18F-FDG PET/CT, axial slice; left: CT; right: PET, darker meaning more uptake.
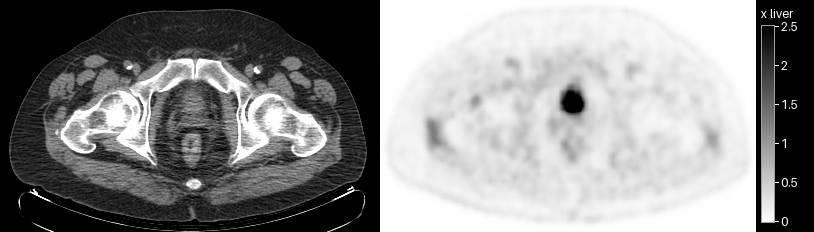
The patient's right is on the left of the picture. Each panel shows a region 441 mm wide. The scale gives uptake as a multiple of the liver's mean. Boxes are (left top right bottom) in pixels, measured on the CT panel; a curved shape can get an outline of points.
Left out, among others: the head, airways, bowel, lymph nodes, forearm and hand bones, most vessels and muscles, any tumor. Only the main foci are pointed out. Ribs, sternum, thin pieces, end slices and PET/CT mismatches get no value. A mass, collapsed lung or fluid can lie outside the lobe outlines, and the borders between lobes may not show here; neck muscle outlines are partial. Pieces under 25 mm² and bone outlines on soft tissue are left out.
Pelvis.
| Structure | Location | Uptake |
|---|---|---|
| urinary bladder | (181 87 203 109) | peak above 2.5 times the liver's mean, the top of the scale |
| left femoral artery | (254 66 262 73) | - |
| right femoral artery | (124 61 131 68) | - |
| left femoral vein | (244 65 253 76) | - |
| right femoral vein | (132 64 139 73) | - |
| left gluteus maximus | (209 156 332 203) | mean uptake 0.3 times the liver's |
| right gluteus maximus | (58 154 174 204) | mean uptake 0.3 times the liver's |
| left iliopsoas | (269 74 297 105) | mean uptake 0.3 times the liver's |
| right iliopsoas | (94 69 119 89) | mean uptake 0.3 times the liver's |
| left acetabulum, ischium and pubic bone | outline 200,59 219,62 231,76 247,86 251,96 247,100 244,115 267,136 266,145 235,162 233,156 238,145 237,98 233,93 224,92 196,77 196,65 | mean uptake 0.4 times the liver's |
| right acetabulum, ischium and pubic bone | outline 181,59 192,62 192,75 166,90 156,92 150,99 147,143 152,155 151,161 122,145 117,139 142,117 143,104 130,89 136,83 155,76 169,61 | mean uptake 0.5 times the liver's |
| coccyx or lowest sacrum | (186 180 200 188) | - |
| left femur | (248 93 325 156) | mean uptake 0.1 times the liver's |
| right femur | (61 90 140 152) | mean uptake 0.2 times the liver's |